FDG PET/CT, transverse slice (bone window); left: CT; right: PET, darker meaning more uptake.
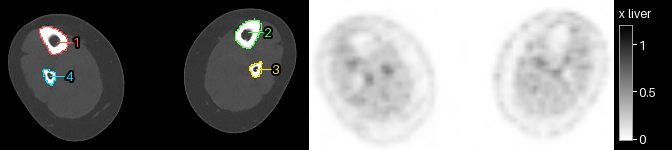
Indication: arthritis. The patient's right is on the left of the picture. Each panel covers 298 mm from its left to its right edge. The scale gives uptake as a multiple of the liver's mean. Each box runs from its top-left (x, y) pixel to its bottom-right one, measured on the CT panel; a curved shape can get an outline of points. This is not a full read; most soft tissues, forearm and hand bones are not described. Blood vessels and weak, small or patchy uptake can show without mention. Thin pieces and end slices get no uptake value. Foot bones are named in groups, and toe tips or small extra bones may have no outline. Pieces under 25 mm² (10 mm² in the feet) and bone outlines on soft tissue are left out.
Lower legs.
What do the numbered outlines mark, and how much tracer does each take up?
1: right tibia, mean uptake 0.1 times the liver's
2: left tibia, mean uptake 0.1 times the liver's
3: left fibula
4: right fibula